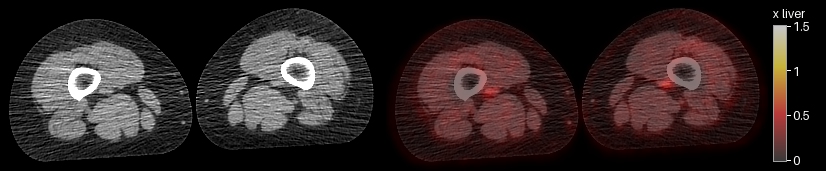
PET/CT with FDG, transverse slice; left: CT; right: fused PET/CT.
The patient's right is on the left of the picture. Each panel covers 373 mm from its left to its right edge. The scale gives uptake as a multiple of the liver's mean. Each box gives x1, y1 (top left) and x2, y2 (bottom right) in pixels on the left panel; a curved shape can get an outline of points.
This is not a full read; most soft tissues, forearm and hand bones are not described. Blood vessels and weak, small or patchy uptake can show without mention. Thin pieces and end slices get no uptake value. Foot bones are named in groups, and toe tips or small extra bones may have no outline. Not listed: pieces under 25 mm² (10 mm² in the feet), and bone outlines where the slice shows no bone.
Thighs.
On this slice:
Left femur: x1=281 y1=57 x2=314 y2=89; mean uptake 0.1 times the liver's
Right femur: x1=68 y1=67 x2=100 y2=100; mean uptake 0.1 times the liver's